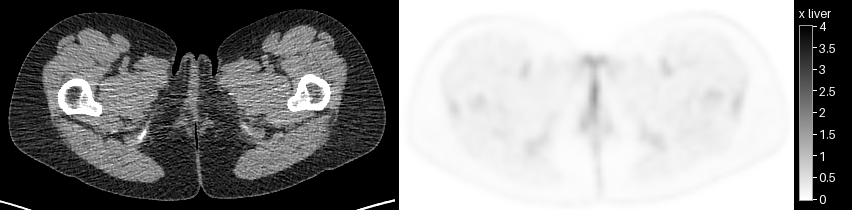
18F-FDG PET/CT, axial view; left: CT; right: PET, darker meaning more uptake.
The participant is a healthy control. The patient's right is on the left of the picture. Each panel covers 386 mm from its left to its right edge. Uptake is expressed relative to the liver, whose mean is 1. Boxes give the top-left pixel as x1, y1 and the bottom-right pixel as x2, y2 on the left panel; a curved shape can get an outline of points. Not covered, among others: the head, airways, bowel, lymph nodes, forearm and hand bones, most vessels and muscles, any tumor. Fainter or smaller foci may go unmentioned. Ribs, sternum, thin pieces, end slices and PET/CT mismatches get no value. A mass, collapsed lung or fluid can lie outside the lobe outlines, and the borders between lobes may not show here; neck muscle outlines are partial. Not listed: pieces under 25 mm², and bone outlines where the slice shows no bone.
Upper thighs.
Left gluteus maximus x1=238 y1=119 x2=328 y2=178: mean uptake 0.2 times the liver's. Right gluteus maximus x1=59 y1=122 x2=160 y2=180: mean uptake 0.2 times the liver's. The left femur is at x1=287 y1=73 x2=330 y2=111, mean uptake 0.4 times the liver's. Right femur x1=58 y1=78 x2=101 y2=116: mean uptake 0.3 times the liver's.